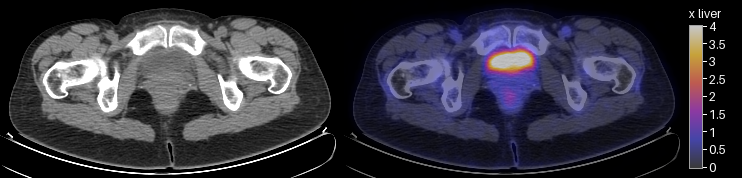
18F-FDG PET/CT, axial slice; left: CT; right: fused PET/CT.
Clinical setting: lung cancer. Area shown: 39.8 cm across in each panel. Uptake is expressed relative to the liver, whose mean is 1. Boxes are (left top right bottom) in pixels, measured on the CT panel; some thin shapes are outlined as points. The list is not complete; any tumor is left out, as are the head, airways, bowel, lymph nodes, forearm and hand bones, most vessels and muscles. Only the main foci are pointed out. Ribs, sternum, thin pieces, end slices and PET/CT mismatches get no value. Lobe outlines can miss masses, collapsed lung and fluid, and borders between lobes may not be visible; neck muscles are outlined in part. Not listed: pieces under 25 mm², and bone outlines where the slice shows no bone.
The slice passes through the pelvis.
Urinary bladder, (140 47 192 71), peak above 4 times the liver's mean, the top of the scale. The left femoral artery is at (219 27 226 35). Right femoral artery: (106 31 112 37). Left femoral vein: (214 30 221 36). Right femoral vein: (110 33 116 39). Left gluteus maximus, (185 94 295 141), mean uptake 0.2 times the liver's. The right gluteus maximus is at (45 102 152 140), mean uptake 0.3 times the liver's. Left iliopsoas (231 32 259 51): mean uptake 0.2 times the liver's. Right iliopsoas (76 36 100 52): mean uptake 0.3 times the liver's. Left pubic bone, (169 26 204 55), mean uptake 0.6 times the liver's. Left ischium, (218 75 241 110), mean uptake 0.4 times the liver's. Right pubic bone (128 26 166 55): mean uptake 0.6 times the liver's. Right ischium (97 71 118 111): mean uptake 0.5 times the liver's. Left femur, (238 55 291 93), mean uptake 0.2 times the liver's. Right femur (43 56 107 98): mean uptake 0.3 times the liver's.